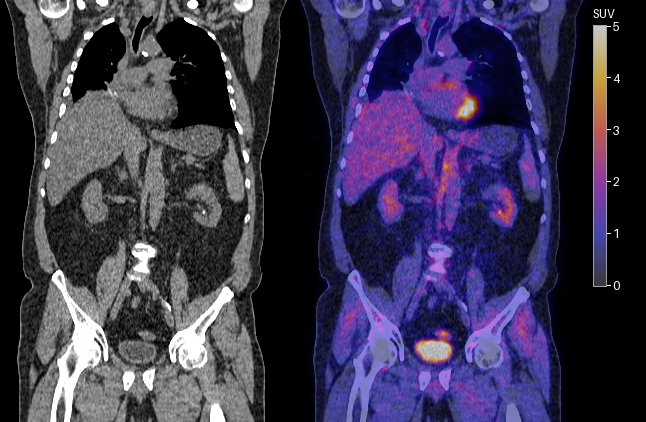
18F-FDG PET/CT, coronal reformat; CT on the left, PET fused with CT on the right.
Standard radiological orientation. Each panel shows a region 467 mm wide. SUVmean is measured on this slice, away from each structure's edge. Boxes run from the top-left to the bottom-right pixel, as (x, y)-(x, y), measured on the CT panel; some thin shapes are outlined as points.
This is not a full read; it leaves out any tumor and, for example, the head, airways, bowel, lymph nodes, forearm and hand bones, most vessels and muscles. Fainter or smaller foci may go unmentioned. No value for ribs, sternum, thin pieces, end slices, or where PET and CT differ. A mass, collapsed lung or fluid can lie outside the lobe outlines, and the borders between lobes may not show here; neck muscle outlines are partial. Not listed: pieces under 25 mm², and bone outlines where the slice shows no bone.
The plane lies in the middle of the trunk.
| Structure | Location | Uptake |
|---|---|---|
| left adrenal gland | (170, 156)-(180, 172) | - |
| right adrenal gland | (119, 167)-(127, 179) | - |
| urinary bladder | (118, 339)-(155, 363) | peak over SUV 5, where the scale ends |
| left kidney | (185, 182)-(221, 226) | SUVmean about 2.0 |
| right kidney | (81, 178)-(107, 224) | SUVmean about 2.0 |
| liver | (46, 92)-(132, 205) and (139, 137)-(146, 149) | SUVmean about 1.8 |
| left lower lobe | (171, 96)-(235, 128) | SUVmean about 0.2 |
| right lower lobe | (71, 86)-(86, 98) | - |
| right middle lobe | (73, 77)-(107, 91) | SUVmean about 0.5 |
| left upper lobe | (157, 19)-(227, 110) | SUVmean about 0.5 |
| right upper lobe | (75, 23)-(124, 82) | SUVmean about 0.5 |
| spleen | (222, 135)-(243, 202) | SUVmean about 1.3 |
| stomach | (162, 126)-(220, 155) | SUVmean about 1.0 |
| left atrium | (127, 84)-(168, 117) | SUVmean about 1.5 |
| aorta | (147, 154)-(163, 226) and (141, 41)-(161, 55) | SUVmean about 1.6 |
| left iliac artery | (161, 298)-(169, 308) and (155, 285)-(157, 293) | - |
| left iliac vein | (137, 279)-(155, 293) and (164, 308)-(173, 325) | SUVmean about 1.2 |
| right iliac vein | outline (124, 278) (129, 279) (129, 286) (121, 300) (121, 305) (112, 318) (111, 309) (119, 292) (120, 283) | SUVmean about 1.2 |
| inferior vena cava | (124, 128)-(140, 175) | SUVmean about 1.4 |
| portal and splenic vein | (186, 156)-(194, 162) | - |
| pulmonary artery | (120, 60)-(169, 83) | SUVmean about 1.4 |
| left gluteus medius | (223, 313)-(237, 338) | - |
| right gluteus medius | (37, 283)-(59, 352) | SUVmean about 1.4 |
| left gluteus minimus | (210, 306)-(231, 346) | SUVmean about 1.6 |
| right gluteus minimus | (56, 294)-(72, 346) | SUVmean about 1.1 |
| left iliopsoas | (169, 266)-(219, 329) and (201, 356)-(215, 389) | SUVmean about 1.1 |
| right iliopsoas | (67, 244)-(124, 322) | SUVmean about 1.0 |
| left ilium and acetabulum | outline (225, 285) (229, 287) (232, 295) (221, 304) (216, 311) (215, 318) (206, 326) (202, 342) (194, 342) (193, 340) (187, 342) (180, 350) (175, 351) (175, 359) (171, 361) (169, 343) (173, 336) (178, 330) (183, 330) (194, 323) (201, 313) (215, 304) | SUVmean about 1.2 |
| left pubic bone | (143, 369)-(153, 389) | SUVmean about 1.4 |
| right ilium and acetabulum | outline (56, 270) (61, 270) (70, 297) (94, 323) (100, 326) (107, 343) (107, 359) (105, 361) (103, 353) (100, 353) (90, 342) (85, 340) (75, 342) (73, 340) (75, 323) (63, 294) (52, 278) | SUVmean about 1.2 |
| right pubic bone | (122, 371)-(133, 389) | SUVmean about 1.2 |
| left clavicle | (188, 0)-(196, 8) | - |
| right clavicle | (97, 0)-(106, 5) | - |
| left femur | (178, 341)-(206, 368) and (210, 401)-(224, 421) | SUVmean about 0.6 |
| right femur | (50, 338)-(99, 421) | SUVmean about 0.8 |
| left humerus | (234, 0)-(251, 12) | SUVmean about 0.5 |
| right humerus | (40, 0)-(68, 18) | SUVmean about 0.5 |
| right scapula | (77, 0)-(83, 8) | - |
| vertebrae (parts of three levels) | (136, 244)-(147, 247) and (132, 251)-(153, 271) and (128, 274)-(139, 278) | - |
| right ribs | (101, 19)-(113, 23) and (84, 32)-(91, 38) and (77, 49)-(81, 55) and (71, 62)-(75, 70) and (68, 75)-(72, 82) and (63, 86)-(67, 95) and (59, 103)-(64, 117) and (51, 131)-(55, 142) and (44, 158)-(48, 168) and (40, 188)-(43, 196) | - |
| left ribs | (184, 19)-(196, 25) and (208, 32)-(215, 38) and (221, 53)-(224, 61) and (225, 71)-(231, 78) and (228, 86)-(232, 93) and (230, 99)-(234, 110) and (234, 122)-(241, 134) and (243, 150)-(247, 160) and (246, 178)-(248, 187) and (244, 214)-(248, 220) | - |